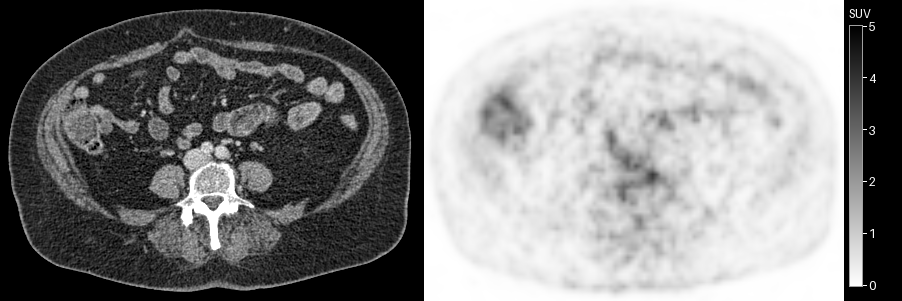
PET/CT with FDG, axial view; left: CT; right: PET, darker meaning more uptake.
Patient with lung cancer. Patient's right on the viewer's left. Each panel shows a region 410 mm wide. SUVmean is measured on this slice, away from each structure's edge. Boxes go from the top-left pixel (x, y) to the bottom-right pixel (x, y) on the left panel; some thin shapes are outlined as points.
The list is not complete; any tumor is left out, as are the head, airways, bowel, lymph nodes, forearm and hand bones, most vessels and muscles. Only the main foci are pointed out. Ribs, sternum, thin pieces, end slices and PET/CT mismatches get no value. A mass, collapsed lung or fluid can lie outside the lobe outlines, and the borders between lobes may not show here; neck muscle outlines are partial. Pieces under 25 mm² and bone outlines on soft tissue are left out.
Abdominal level.
| Structure | Location | Uptake |
|---|---|---|
| left common iliac artery | (215, 145) to (229, 158) | - |
| right common iliac artery | (201, 142) to (212, 153) | - |
| right common iliac vein | (189, 154) to (197, 166) | - |
| IVC | (186, 153) to (189, 164) | - |
| left paraspinal muscles | (221, 213) to (277, 259) | mean SUV 0.9 |
| right paraspinal muscles | (149, 217) to (209, 261) | mean SUV 0.9 |
| left psoas muscle | (240, 162) to (269, 190) | mean SUV 1.1 |
| right psoas muscle | (155, 165) to (183, 198) | mean SUV 1.0 |
| vertebra | outline (208, 164) (229, 167) (233, 175) (233, 192) (253, 205) (251, 208) (239, 204) (236, 211) (225, 211) (218, 216) (216, 238) (220, 246) (216, 249) (211, 247) (207, 216) (191, 209) (190, 223) (185, 224) (182, 207) (178, 204) (190, 192) (193, 173) | mean SUV 2.0 |